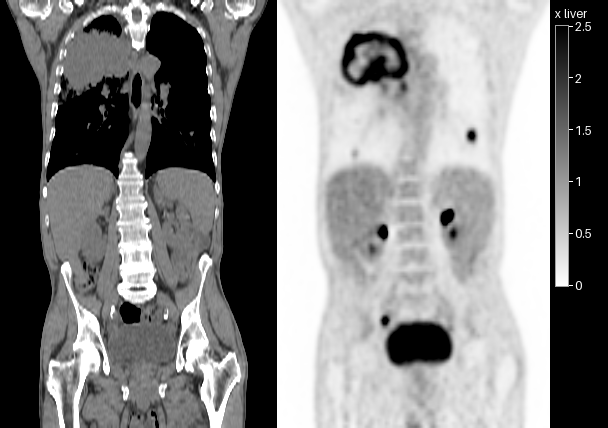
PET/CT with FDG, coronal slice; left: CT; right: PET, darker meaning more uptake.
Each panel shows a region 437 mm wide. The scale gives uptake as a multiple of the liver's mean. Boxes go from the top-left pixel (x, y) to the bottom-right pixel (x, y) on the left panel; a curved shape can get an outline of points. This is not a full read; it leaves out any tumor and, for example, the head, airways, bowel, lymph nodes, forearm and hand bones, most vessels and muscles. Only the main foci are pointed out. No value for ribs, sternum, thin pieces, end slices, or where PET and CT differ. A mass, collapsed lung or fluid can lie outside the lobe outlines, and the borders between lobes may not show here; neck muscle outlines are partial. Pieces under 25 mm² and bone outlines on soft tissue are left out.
The plane lies in the middle of the trunk.
| Structure | Location | Uptake |
|---|---|---|
| right adrenal | (108, 184) to (114, 199) | - |
| bladder | (109, 328) to (174, 365) | peak above the display maximum of 2.5 x liver |
| left kidney | (162, 209) to (189, 246) and (156, 197) to (161, 202) | about 1.3 x liver |
| right kidney | (83, 222) to (104, 261) | about 1.3 x liver |
| liver | (48, 166) to (112, 271) | mean uptake on this slice 1.1 times the whole liver's mean |
| lower lobe of the left lung | (146, 91) to (214, 180) and (155, 78) to (161, 86) | about 0.2 x liver |
| lower lobe of the right lung | (48, 78) to (128, 180) | about 0.3 x liver |
| upper lobe of the left lung | (146, 12) to (209, 105) | about 0.2 x liver |
| spleen | (157, 169) to (213, 230) | about 0.9 x liver |
| aorta | (135, 103) to (151, 161) and (140, 56) to (160, 80) | about 0.8 x liver |
| left iliac vein | (157, 294) to (177, 321) | about 0.8 x liver |
| right iliac vein | (102, 294) to (117, 318) | - |
| pulmonary artery | (162, 87) to (167, 105) | - |
| left paraspinal muscles | (146, 0) to (151, 2) | - |
| right paraspinal muscles | (114, 0) to (127, 5) | - |
| left gluteus medius | (204, 269) to (235, 349) | about 0.4 x liver |
| right gluteus medius | (42, 284) to (66, 365) | about 0.4 x liver |
| left gluteus minimus | outline (201, 300) (204, 300) (208, 321) (220, 349) (214, 349) (206, 336) (206, 331) (199, 315) | about 0.4 x liver |
| right gluteus minimus | (56, 303) to (77, 358) | about 0.4 x liver |
| left psoas muscle | outline (149, 203) (151, 203) (156, 216) (164, 249) (175, 275) (175, 283) (172, 286) (166, 283) (160, 274) (152, 236) (153, 222) (148, 215) | about 0.3 x liver |
| left iliopsoas muscle | (178, 275) to (199, 308) | about 0.4 x liver |
| right iliopsoas muscle | outline (111, 216) (115, 216) (113, 227) (118, 253) (116, 277) (110, 293) (105, 299) (101, 300) (97, 315) (93, 315) (92, 311) (83, 308) (81, 303) (78, 302) (78, 294) (82, 294) (83, 297) (99, 296) (97, 278) (105, 258) (108, 243) (108, 225) | about 0.5 x liver |
| left iliac bone and acetabulum | outline (204, 253) (211, 259) (211, 265) (208, 266) (202, 290) (200, 291) (199, 318) (208, 343) (205, 349) (194, 349) (193, 352) (187, 353) (186, 358) (191, 362) (192, 371) (187, 371) (186, 368) (177, 371) (176, 356) (182, 333) (182, 312) (197, 296) (201, 283) (199, 262) | about 0.5 x liver |
| left ischiopubic ramus | (158, 384) to (166, 396) | - |
| right iliac bone and acetabulum | outline (63, 262) (68, 262) (71, 290) (75, 299) (84, 309) (88, 309) (93, 318) (96, 319) (101, 343) (107, 356) (107, 374) (102, 368) (102, 358) (97, 358) (89, 349) (74, 349) (78, 336) (78, 319) (75, 306) (61, 274) | about 0.6 x liver |
| right ischiopubic ramus | (121, 384) to (128, 399) | - |
| sacrum | (120, 287) to (154, 302) | about 0.8 x liver |
| left clavicle | (192, 0) to (201, 5) | - |
| right clavicle | (74, 0) to (82, 2) | - |
| left femur | (186, 344) to (240, 427) | about 0.3 x liver |
| right femur | (48, 347) to (99, 427) | about 0.3 x liver |
| left humerus | (225, 0) to (254, 18) | about 0.2 x liver |
| right humerus | (20, 0) to (50, 18) | about 0.2 x liver |
| left scapula | (201, 0) to (212, 11) and (225, 12) to (231, 18) | - |
| right scapula | (59, 0) to (72, 11) and (45, 6) to (51, 18) | about 0.5 x liver |
| vertebrae (parts of 11 levels) | (124, 0) to (147, 8) and outline (152, 3) (159, 3) (159, 5) (155, 11) (150, 11) (149, 15) (146, 16) (145, 27) (128, 27) (129, 22) (127, 19) (121, 15) (120, 11) (116, 11) (113, 8) (113, 6) (119, 6) (120, 9) (130, 9) (131, 21) (141, 22) (142, 9) (147, 9) and (130, 28) to (145, 43) and (136, 44) to (140, 49) and (126, 153) to (131, 155) and (119, 159) to (141, 177) and (117, 181) to (143, 199) and (116, 203) to (147, 224) and (119, 225) to (150, 246) and (120, 247) to (152, 268) and (121, 269) to (154, 286) | about 0.8 x liver |
| right ribs | outline (102, 6) (110, 6) (112, 11) (103, 11) (102, 15) (97, 15) (96, 18) (92, 18) (91, 21) (87, 21) (86, 24) (83, 24) (83, 22) (85, 22) (86, 19) (88, 19) (91, 15) (91, 12) (97, 12) (98, 9) (102, 8) and (65, 34) to (72, 43) and (60, 50) to (65, 58) and (56, 66) to (62, 74) and (54, 84) to (59, 93) and (51, 103) to (56, 118) and (50, 128) to (54, 140) and (45, 153) to (49, 165) and (43, 187) to (45, 196) and (45, 216) to (47, 224) | - |
| left ribs | (161, 6) to (184, 18) and (148, 22) to (149, 30) and (198, 28) to (204, 36) and (204, 47) to (210, 55) and (206, 66) to (211, 74) and (208, 84) to (212, 93) and (210, 106) to (215, 121) and (211, 131) to (215, 140) and (212, 153) to (216, 165) and (215, 181) to (219, 193) and (215, 209) to (218, 218) | - |
On PET there is increased uptake at (164, 209) to (176, 224) and (173, 228) to (178, 236), in or next to the left kidney (highest among them: peak above the display maximum of 2.5 x liver). Increased uptake in or close to the right kidney lies at (100, 225) to (110, 240); peak above the display maximum of 2.5 x liver.
An area of increased uptake lies in the chest, right of the midline, next to the lower lobe of the right lung, covering (64, 31) to (132, 93); peak above the display maximum of 2.5 x liver. Focal uptake in the left lung field, in or next to the lower lobe of the left lung, at (190, 131) to (198, 140): peak above the display maximum of 2.5 x liver.
Further areas of uptake in the abdomen or pelvis: (105, 316) to (111, 324); peak above the display maximum of 2.5 x liver.